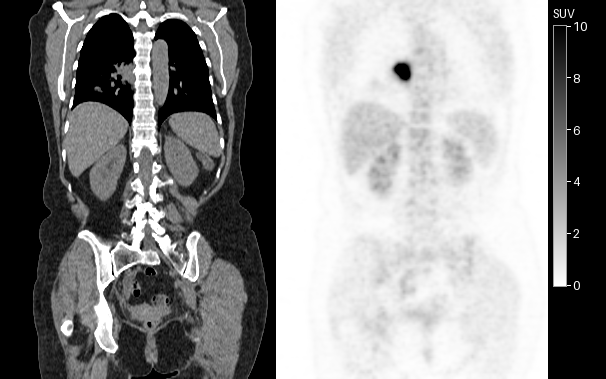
18F-FDG PET/CT, coronal slice; left: CT; right: PET, darker meaning more uptake.
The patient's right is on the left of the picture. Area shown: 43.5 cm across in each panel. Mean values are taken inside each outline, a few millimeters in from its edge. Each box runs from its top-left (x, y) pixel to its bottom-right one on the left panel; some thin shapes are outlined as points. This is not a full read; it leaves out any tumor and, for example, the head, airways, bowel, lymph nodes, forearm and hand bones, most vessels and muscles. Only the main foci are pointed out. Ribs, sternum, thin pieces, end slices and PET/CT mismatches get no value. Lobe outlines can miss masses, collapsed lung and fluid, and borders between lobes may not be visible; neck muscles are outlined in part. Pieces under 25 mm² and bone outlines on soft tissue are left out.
The plane lies in the back part of the trunk.
| Structure | Location | Uptake |
|---|---|---|
| left kidney | (164, 135) to (198, 187) | SUVmean about 2.4, similar to the liver |
| right kidney | (89, 144) to (125, 200) | SUVmean about 2.7, above the liver |
| liver | (65, 101) to (127, 175) | SUVmean about 2.1 |
| left lower lobe | (158, 54) to (215, 125) | SUVmean about 0.5, well below the liver |
| right lower lobe | (73, 47) to (134, 123) | SUVmean about 0.5, well below the liver |
| left upper lobe | (155, 19) to (201, 55) | SUVmean about 0.4, well below the liver |
| right upper lobe | (78, 13) to (133, 67) | SUVmean about 0.4, well below the liver |
| spleen | (169, 113) to (220, 155) | SUVmean about 1.6, below the liver |
| aorta | (152, 39) to (168, 106) | SUVmean about 1.3, below the liver |
| left deep back muscles | (160, 197) to (179, 228) and (147, 0) to (162, 14) | SUVmean about 0.9 |
| right deep back muscles | (123, 0) to (137, 14) | SUVmean about 1.0 |
| left gluteus maximus | (199, 259) to (243, 378) | SUVmean about 0.7 |
| right gluteus maximus | (67, 347) to (83, 378) and (52, 291) to (60, 310) | SUVmean about 0.7 |
| left gluteus medius | (197, 238) to (214, 273) | SUVmean about 0.9 |
| right gluteus medius | (59, 238) to (93, 314) | SUVmean about 0.7 |
| left ilium | (183, 231) to (199, 280) | SUVmean about 1.7 |
| right hip bone | outline (80, 231) (88, 231) (101, 246) (107, 246) (108, 248) (110, 273) (113, 279) (109, 280) (102, 289) (102, 297) (107, 304) (111, 317) (110, 333) (117, 345) (115, 352) (108, 352) (101, 348) (94, 335) (97, 325) (94, 306) (99, 301) (97, 272) (94, 251) (85, 239) (78, 237) (77, 235) | SUVmean about 1.4 |
| sacrum | (111, 242) to (159, 275) and (160, 242) to (185, 275) | SUVmean about 1.5 |
| right femur | (61, 319) to (71, 335) | SUVmean about 0.3 |
| left scapula | outline (221, 8) (225, 8) (225, 12) (218, 20) (214, 21) (213, 29) (220, 47) (221, 70) (225, 81) (224, 95) (222, 93) (224, 83) (220, 68) (219, 49) (216, 38) (207, 23) (215, 20) | - |
| right scapula | outline (55, 2) (60, 2) (65, 14) (70, 19) (80, 19) (74, 21) (66, 36) (62, 79) (63, 98) (58, 95) (57, 81) (62, 68) (67, 24) (53, 7) | SUVmean about 0.9 |
| vertebrae (parts of 17 levels) | (140, 2) to (145, 8) and (134, 11) to (151, 18) and (147, 17) to (157, 25) and (129, 19) to (137, 25) and (134, 34) to (151, 46) and (134, 47) to (149, 59) and (134, 60) to (149, 70) and (134, 71) to (149, 83) and (134, 84) to (151, 97) and (134, 98) to (154, 110) and (133, 111) to (155, 125) and (132, 126) to (155, 142) and (132, 143) to (156, 157) and (134, 163) to (137, 172) and (152, 163) to (159, 172) and outline (155, 176) (163, 182) (167, 178) (170, 178) (171, 183) (166, 183) (165, 185) (154, 188) (153, 202) (152, 195) (150, 194) (150, 186) (152, 185) (152, 180) and (131, 178) to (141, 192) and outline (136, 193) (139, 203) (151, 203) (154, 206) (158, 212) (158, 219) (153, 219) (149, 210) (145, 209) (138, 220) (138, 208) (135, 205) (132, 207) (126, 205) (126, 201) (131, 201) and (156, 193) to (162, 200) and outline (134, 210) (138, 221) (145, 220) (143, 226) (141, 226) (139, 230) (136, 230) (135, 220) (131, 224) (123, 222) (123, 220) (131, 219) and (160, 210) to (163, 217) and (149, 220) to (163, 234) and (122, 227) to (142, 241) and (152, 233) to (165, 241) | SUVmean about 2.0 |
| right ribs | (95, 9) to (110, 18) and (123, 17) to (127, 20) and (83, 24) to (90, 35) and (76, 41) to (82, 52) and (73, 62) to (76, 68) and (72, 79) to (74, 87) and (68, 98) to (72, 108) and (64, 120) to (67, 132) and (62, 150) to (64, 160) and (68, 184) to (70, 190) | - |
| left ribs | (160, 13) to (186, 20) and (192, 28) to (199, 35) and (151, 30) to (154, 37) and (199, 41) to (205, 50) and (206, 58) to (210, 67) and (209, 77) to (212, 85) and (213, 96) to (215, 104) and (216, 114) to (220, 123) and (220, 139) to (223, 147) and (216, 169) to (219, 175) | - |
Increased uptake in or close to the right kidney lies at (104, 158) to (107, 162); peak SUV 4.3 in this picture.
There is a focus of increased uptake in the chest, right of the midline, next to the right lower lobe and the spine (peak over SUV 10, where the scale ends), at (115, 60) to (135, 83).